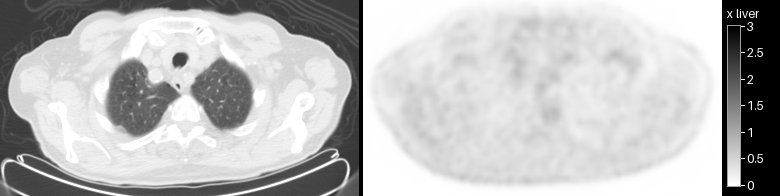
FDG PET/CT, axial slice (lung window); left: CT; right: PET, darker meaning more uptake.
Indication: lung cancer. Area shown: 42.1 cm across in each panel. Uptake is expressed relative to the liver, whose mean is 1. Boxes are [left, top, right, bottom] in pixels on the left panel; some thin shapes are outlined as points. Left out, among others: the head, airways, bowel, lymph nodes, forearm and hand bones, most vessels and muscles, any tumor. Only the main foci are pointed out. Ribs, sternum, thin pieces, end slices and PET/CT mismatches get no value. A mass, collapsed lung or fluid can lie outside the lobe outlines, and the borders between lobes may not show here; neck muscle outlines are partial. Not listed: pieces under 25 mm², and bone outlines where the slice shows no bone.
Lower neck and top of the chest.
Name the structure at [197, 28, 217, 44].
Left clavicle, mean uptake 0.5 times the liver's.
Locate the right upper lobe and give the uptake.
At [105, 58, 179, 137]; mean uptake 0.3 times the liver's.
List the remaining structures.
Left thyroid lobe: [176, 41, 199, 66]
Right scapula: outline 59,101 65,105 67,118 73,128 81,135 95,139 102,148 89,140 74,139 71,146 76,160 69,161 66,158 60,117 49,108 51,103; mean uptake 0.5 times the liver's
Left deep back muscles: [190, 141, 214, 159]; mean uptake 0.4 times the liver's
Vertebrae (parts of two levels): [172, 100, 199, 120] and [155, 125, 178, 143] and [191, 126, 201, 133] and [189, 130, 202, 135] and [200, 136, 215, 146]; mean uptake 0.7 times the liver's
Right thyroid lobe: [159, 42, 175, 68]
Left ribs: [222, 46, 243, 67] and [253, 91, 263, 106] and [199, 107, 205, 115] and [233, 124, 253, 135]
Right clavicle: [147, 32, 163, 45]
Left scapula: outline 304,92 312,95 313,103 301,115 307,133 302,148 294,152 292,147 296,134 291,127 273,133 282,124 296,96; mean uptake 0.4 times the liver's
Left upper lobe: [191, 57, 252, 130]; mean uptake 0.3 times the liver's
Sternum: [151, 17, 204, 33]
Right deep back muscles: [151, 141, 179, 160]; mean uptake 0.4 times the liver's
Right ribs: [123, 43, 139, 60] and [94, 77, 107, 102] and [98, 115, 111, 131] and outline 163,127 161,132 153,139 133,148 125,146